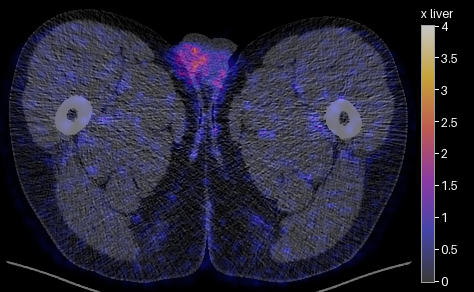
FDG PET/CT, axial view; fused image.
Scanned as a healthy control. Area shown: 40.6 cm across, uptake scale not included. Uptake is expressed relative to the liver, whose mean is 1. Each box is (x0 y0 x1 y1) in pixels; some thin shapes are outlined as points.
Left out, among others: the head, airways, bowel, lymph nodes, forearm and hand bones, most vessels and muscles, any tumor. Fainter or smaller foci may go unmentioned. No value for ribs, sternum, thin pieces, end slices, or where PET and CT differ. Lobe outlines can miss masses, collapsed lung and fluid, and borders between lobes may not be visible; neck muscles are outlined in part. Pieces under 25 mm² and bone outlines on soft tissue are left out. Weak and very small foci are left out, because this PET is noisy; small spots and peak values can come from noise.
Level of the upper thighs, below the pelvic bones.
Left gluteus maximus (281 158 361 256): mean uptake 0.2 times the liver's. Right gluteus maximus (57 161 135 254): mean uptake 0.2 times the liver's. The left femur is at (325 98 361 138), mean uptake 0.2 times the liver's. Right femur (55 95 91 135): mean uptake 0.2 times the liver's.